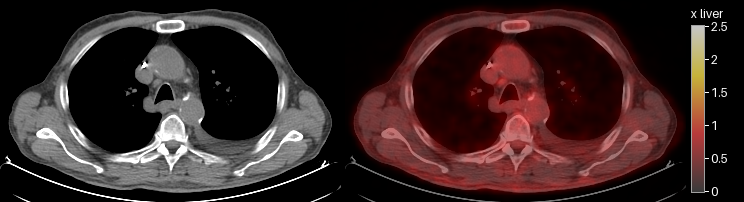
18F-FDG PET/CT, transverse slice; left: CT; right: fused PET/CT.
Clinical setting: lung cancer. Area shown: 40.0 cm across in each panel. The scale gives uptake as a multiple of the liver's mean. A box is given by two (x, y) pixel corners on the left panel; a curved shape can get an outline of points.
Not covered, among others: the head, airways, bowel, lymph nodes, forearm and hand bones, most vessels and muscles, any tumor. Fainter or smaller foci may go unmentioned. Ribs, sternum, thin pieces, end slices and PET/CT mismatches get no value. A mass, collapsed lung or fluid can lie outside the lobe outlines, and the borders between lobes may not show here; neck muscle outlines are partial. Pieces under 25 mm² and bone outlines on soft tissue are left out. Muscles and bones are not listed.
Chest.
| Structure | Location | Uptake |
|---|---|---|
| left lower lobe | (202, 115)-(273, 141) | mean uptake 0.2 times the liver's |
| left upper lobe | (172, 27)-(276, 122) | mean uptake 0.2 times the liver's |
| right upper lobe | (69, 28)-(160, 151) | mean uptake 0.2 times the liver's |
| aorta | (151, 46)-(184, 78) and (180, 98)-(203, 124) | mean uptake 0.7 times the liver's |